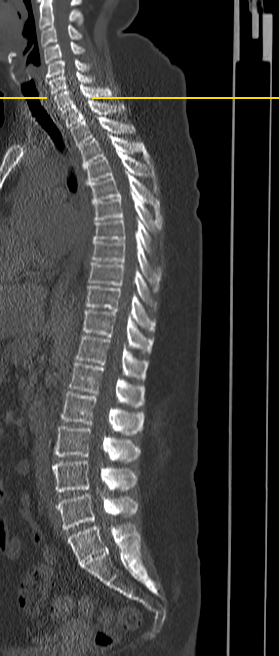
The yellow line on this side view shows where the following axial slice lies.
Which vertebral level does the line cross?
The line runs through the body of C7.
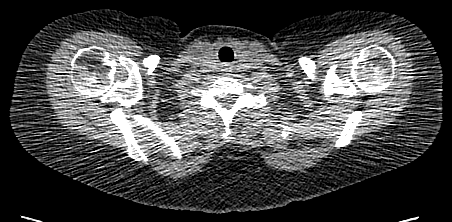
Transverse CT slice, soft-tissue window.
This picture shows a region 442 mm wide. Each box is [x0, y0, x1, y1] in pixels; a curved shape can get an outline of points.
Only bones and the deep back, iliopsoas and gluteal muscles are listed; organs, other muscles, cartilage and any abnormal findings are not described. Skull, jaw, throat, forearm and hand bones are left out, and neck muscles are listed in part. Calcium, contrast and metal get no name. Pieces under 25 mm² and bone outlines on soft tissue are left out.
Anatomy:
- C7 vertebra: outline 222,78 247,85 238,93 212,96 226,112 233,108 238,98 249,102 237,109 227,126 221,115 214,108 204,106 201,96 193,92 200,88 207,92 210,85
- Part of T1: [242, 95, 265, 107]
- Left clavicle: [299, 57, 315, 78]
- Right clavicle: [143, 55, 159, 73]
- Left humerus: [350, 45, 395, 92]
- Right humerus: [71, 46, 116, 96]
- Left scapula: [322, 58, 359, 98] and [336, 111, 363, 146]
- Right scapula: [99, 56, 147, 160] and [165, 137, 177, 151]
- Left deep back muscles (part): [236, 112, 261, 142]
- Right deep back muscles (part): [193, 112, 220, 142]